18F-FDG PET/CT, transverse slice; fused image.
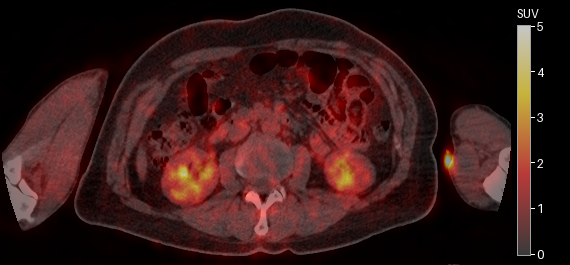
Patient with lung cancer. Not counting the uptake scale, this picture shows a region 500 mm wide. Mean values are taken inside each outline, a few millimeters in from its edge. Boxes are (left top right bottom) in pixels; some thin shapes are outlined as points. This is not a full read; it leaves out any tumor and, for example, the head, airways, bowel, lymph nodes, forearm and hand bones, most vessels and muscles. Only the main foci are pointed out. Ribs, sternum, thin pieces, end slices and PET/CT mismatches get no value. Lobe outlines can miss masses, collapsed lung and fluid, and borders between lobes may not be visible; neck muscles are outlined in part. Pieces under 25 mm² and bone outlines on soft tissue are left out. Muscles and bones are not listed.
Abdominal level.
Anatomy and uptake:
- Left kidney: (324 151 374 190); SUVmean 2.0
- Right kidney: (161 148 217 203); SUVmean 2.3
- Liver: (137 147 146 176)
- Aorta: (261 121 279 135)
- Inferior vena cava: (229 124 250 140)
Increased uptake in or close to the right kidney lies at (181 170 186 175); peak SUV 4.6 in this picture.
There is also increased uptake at (445 156 451 165) (peak above SUV 5, the top of the scale), outside the named organs.